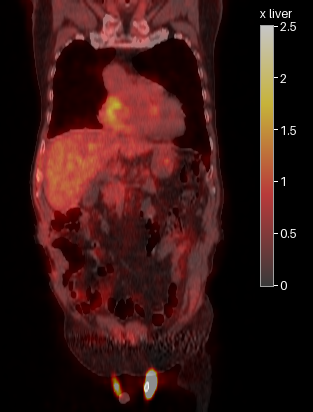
[18F]FDG PET/CT, coronal reformat; fused image.
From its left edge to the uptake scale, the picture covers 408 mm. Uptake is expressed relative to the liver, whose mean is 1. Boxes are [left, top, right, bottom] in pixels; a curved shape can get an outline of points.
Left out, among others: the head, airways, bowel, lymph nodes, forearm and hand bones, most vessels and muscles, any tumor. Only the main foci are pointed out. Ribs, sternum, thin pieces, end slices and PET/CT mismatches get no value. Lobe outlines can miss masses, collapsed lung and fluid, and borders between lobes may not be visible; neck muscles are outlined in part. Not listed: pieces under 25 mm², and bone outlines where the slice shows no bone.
The plane lies in the front part of the trunk.
Gallbladder: [83, 187, 97, 205]. Liver, [43, 131, 165, 211], here 1.0 times the whole liver's mean. Left lower lobe: outline 182,137 186,137 187,140 196,140 197,144 199,140 204,140 205,144 209,144 209,168 207,168 204,161 203,152 193,149 192,146 180,146 179,143 175,143 175,140 181,140. Right lower lobe: [49, 125, 71, 136]. Right middle lobe, [49, 81, 105, 130], mean uptake 0.2 times the liver's. Left upper lobe, [133, 41, 208, 143], mean uptake 0.2 times the liver's. Right upper lobe, [54, 41, 114, 86], mean uptake 0.2 times the liver's. Pancreas, [103, 181, 124, 202] and [143, 178, 155, 193], mean uptake 0.7 times the liver's. The stomach is at [150, 147, 176, 177], mean uptake 0.7 times the liver's. Myocardium [143, 97, 186, 139]: mean uptake 0.7 times the liver's. Right atrium [98, 94, 130, 133]: mean uptake 1.2 times the liver's. The left ventricle is at [154, 103, 181, 133], mean uptake 0.5 times the liver's. Right ventricle [130, 119, 152, 136]: mean uptake 0.7 times the liver's. Aorta, [103, 66, 135, 99], mean uptake 0.7 times the liver's. Portal and splenic vein at outline 100,169 105,169 106,172 110,172 113,178 117,178 121,186 118,186 117,183 113,183 113,181 109,180 108,177 98,177 98,172. Main pulmonary artery, [136, 78, 162, 102], mean uptake 0.7 times the liver's. The left clavicle is at [135, 22, 148, 33]. The right clavicle is at [103, 16, 120, 36], mean uptake 0.6 times the liver's. Sternum: [103, 34, 145, 49]. Right ribs: [76, 34, 83, 40] and [64, 41, 69, 46] and [55, 53, 59, 58] and [51, 69, 55, 77] and [50, 91, 52, 99] and [48, 112, 50, 124] and [40, 140, 44, 152] and [37, 169, 40, 177]. Left ribs: [155, 31, 165, 43] and [174, 34, 181, 40] and [185, 41, 190, 46] and [194, 53, 198, 58] and [199, 69, 202, 77] and [202, 91, 205, 99] and [204, 112, 208, 121] and [210, 137, 212, 149] and [207, 165, 212, 177].
There is also increased uptake at [144, 371, 157, 399] and [114, 384, 118, 392] (brightest of these: peak above 2.5 times the liver's mean, the top of the scale), outside the named organs.